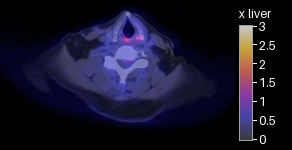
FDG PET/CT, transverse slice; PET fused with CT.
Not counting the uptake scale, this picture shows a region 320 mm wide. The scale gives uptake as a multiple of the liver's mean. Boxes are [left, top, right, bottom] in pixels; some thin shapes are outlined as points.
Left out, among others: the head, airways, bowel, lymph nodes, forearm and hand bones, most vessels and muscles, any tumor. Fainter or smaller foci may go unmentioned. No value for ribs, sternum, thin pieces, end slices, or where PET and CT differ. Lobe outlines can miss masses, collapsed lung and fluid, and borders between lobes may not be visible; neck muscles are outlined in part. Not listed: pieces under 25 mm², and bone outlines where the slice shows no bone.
Middle of the neck.
| Structure | Location |
|---|---|
| right lobe of the thyroid | [107, 31, 111, 40] |
| left paraspinal muscles (part) | [129, 83, 136, 89] |
| right paraspinal muscles (part) | [97, 77, 111, 88] |
| cervical vertebrae (parts of two levels) | [117, 46, 136, 59] and [141, 51, 145, 56] and outline 105,57 113,58 123,70 128,69 139,60 145,61 130,70 123,83 120,81 120,75 115,68 109,68 104,65 and [139, 62, 146, 67] |